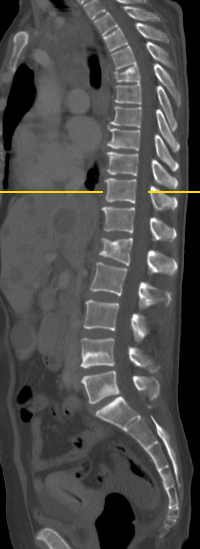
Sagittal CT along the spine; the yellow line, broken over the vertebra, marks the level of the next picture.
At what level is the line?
Level: T11.
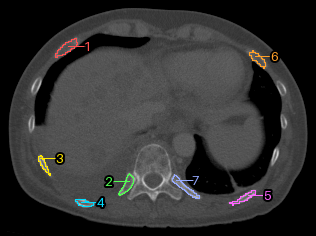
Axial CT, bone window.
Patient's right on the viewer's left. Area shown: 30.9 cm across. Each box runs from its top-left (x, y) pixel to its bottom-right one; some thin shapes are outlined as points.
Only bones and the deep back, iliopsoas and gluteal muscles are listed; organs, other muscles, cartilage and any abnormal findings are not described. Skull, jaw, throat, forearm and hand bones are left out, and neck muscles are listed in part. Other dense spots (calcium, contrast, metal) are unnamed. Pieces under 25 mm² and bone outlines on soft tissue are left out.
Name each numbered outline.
1: right 6th rib
2: right 11th rib
3: right 9th rib
4: right 10th rib
5: left 10th rib
6: left 6th rib
7: left 11th rib
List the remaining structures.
T11 vertebra: (129, 144) to (182, 200)
Left 7th rib: (277, 81) to (285, 95)
Left 8th rib: (280, 115) to (287, 128)
Left 9th rib: (271, 149) to (278, 165)
Right 7th rib: (31, 78) to (41, 94)
Right 8th rib: (29, 115) to (34, 131)
Left deep back muscles: (159, 198) to (210, 217)
Right deep back muscles: (108, 198) to (148, 215)